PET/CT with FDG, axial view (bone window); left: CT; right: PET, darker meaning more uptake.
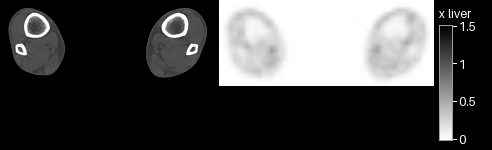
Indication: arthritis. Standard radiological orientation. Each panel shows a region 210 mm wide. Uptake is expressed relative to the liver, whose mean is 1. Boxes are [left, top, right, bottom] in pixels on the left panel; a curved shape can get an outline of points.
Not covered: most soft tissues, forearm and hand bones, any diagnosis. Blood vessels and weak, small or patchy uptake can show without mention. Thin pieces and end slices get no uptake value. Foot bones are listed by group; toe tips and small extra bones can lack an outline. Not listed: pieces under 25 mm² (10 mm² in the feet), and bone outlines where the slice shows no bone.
Lower legs.
Structures:
- Left fibula: [186, 42, 199, 55]
- Right fibula: [15, 42, 27, 55]
- Left tibia: [161, 12, 189, 38]; mean uptake 0.1 times the liver's
- Right tibia: [23, 12, 50, 38]; mean uptake 0.1 times the liver's